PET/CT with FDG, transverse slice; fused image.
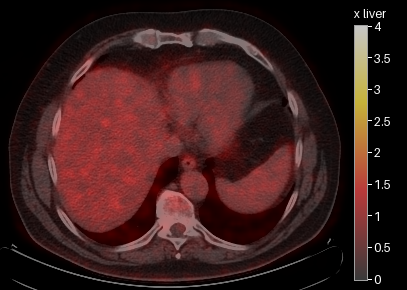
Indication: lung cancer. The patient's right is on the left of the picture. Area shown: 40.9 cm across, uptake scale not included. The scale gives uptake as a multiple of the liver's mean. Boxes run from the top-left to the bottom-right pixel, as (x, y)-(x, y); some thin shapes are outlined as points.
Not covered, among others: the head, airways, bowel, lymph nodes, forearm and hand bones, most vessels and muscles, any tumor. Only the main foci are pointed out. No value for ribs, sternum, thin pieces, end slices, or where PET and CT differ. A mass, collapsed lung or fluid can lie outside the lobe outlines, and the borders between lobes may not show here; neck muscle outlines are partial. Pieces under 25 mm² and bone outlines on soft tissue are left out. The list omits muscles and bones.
Lower chest and upper abdomen.
[{"structure": "liver", "location": "(54, 69)-(164, 231)", "uptake": "mean uptake on this slice 1.0 times the whole liver's mean"}, {"structure": "lower lobe of the left lung", "location": "outline (209, 158) (212, 159) (210, 171) (217, 197) (229, 211) (245, 216) (259, 215) (280, 206) (287, 199) (280, 217) (267, 233) (250, 242) (237, 243) (220, 238) (206, 228) (201, 220) (200, 208) (209, 192) (209, 183) (204, 175) (208, 166) (206, 159)", "uptake": "about 0.4 x liver"}, {"structure": "lower lobe of the right lung", "location": "outline (174, 157) (177, 158) (176, 173) (155, 193) (153, 222) (148, 230) (135, 239) (119, 244) (99, 242) (86, 234) (104, 234) (131, 220) (149, 196) (160, 167)", "uptake": "about 0.6 x liver"}, {"structure": "spleen", "location": "(217, 147)-(290, 211)", "uptake": "about 0.8 x liver"}, {"structure": "heart muscle", "location": "(193, 69)-(255, 151)", "uptake": "about 0.7 x liver"}, {"structure": "right atrium", "location": "(173, 124)-(181, 134)"}, {"structure": "left ventricle", "location": "outline (240, 82) (245, 85) (243, 95) (224, 123) (214, 127) (224, 101) (232, 88)"}, {"structure": "right ventricle", "location": "(163, 62)-(238, 124)", "uptake": "about 0.7 x liver"}, {"structure": "aorta", "location": "(181, 171)-(208, 199)", "uptake": "about 0.8 x liver"}, {"structure": "IVC", "location": "(161, 136)-(182, 156)", "uptake": "about 0.6 x liver"}]